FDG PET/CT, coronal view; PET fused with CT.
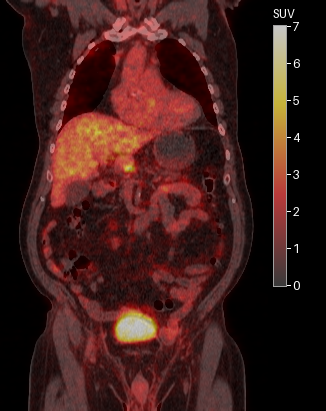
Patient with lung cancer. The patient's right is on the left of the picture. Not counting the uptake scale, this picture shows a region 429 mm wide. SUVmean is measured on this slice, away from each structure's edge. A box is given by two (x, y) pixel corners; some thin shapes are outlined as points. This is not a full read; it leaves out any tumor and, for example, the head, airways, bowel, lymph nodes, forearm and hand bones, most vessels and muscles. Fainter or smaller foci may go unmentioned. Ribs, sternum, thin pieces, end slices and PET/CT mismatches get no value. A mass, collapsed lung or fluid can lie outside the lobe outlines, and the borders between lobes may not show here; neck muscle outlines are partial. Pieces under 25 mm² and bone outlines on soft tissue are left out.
The plane lies in the middle of the trunk.
Bladder (115, 317)-(152, 342): peak above the display maximum of SUV 7. Gallbladder, (65, 180)-(89, 205), mean SUV 1.0. The liver is at (50, 113)-(159, 207), mean SUV 3.2. The middle lobe of the right lung is at (63, 86)-(105, 123), mean SUV 0.8. Upper lobe of the left lung (157, 39)-(215, 125): mean SUV 0.7. Upper lobe of the right lung, (70, 41)-(114, 87), mean SUV 0.8. Pancreas (161, 171)-(178, 181) and (118, 180)-(126, 198) and (129, 178)-(133, 179): mean SUV 1.4. Stomach with its contents, (153, 131)-(194, 168), mean SUV 0.7. The heart muscle is at (147, 88)-(200, 128), mean SUV 2.1. Right atrium, (110, 84)-(138, 125), mean SUV 2.2. Left ventricle, (160, 96)-(194, 123), mean SUV 2.1. The right ventricle is at (136, 103)-(157, 127), mean SUV 2.5. Aorta (121, 45)-(146, 95): mean SUV 2.2. The right external iliac or femoral artery is at (85, 334)-(93, 357). The right femoral vein is at (93, 349)-(95, 352). The portal or splenic vein is at (126, 178)-(138, 189) and (153, 175)-(161, 181) and (100, 160)-(105, 166). The pulmonary trunk is at (143, 68)-(164, 95), mean SUV 2.2. The right iliopsoas muscle is at (66, 315)-(81, 344). Left clavicle, (145, 19)-(158, 31), mean SUV 1.7. Right clavicle (113, 19)-(124, 31): mean SUV 1.8. Sternum at (120, 24)-(150, 38). Right ribs at (104, 30)-(112, 40) and (87, 43)-(93, 48) and (77, 56)-(82, 63) and (69, 69)-(73, 78) and (64, 84)-(69, 93) and (60, 101)-(65, 110) and (56, 120)-(60, 130) and (50, 145)-(54, 151) and (46, 169)-(51, 179) and (40, 197)-(42, 200). Left ribs: (160, 30)-(166, 38) and (179, 39)-(184, 44) and (193, 53)-(199, 59) and (201, 68)-(206, 74) and (208, 84)-(213, 93) and (214, 103)-(217, 112) and (218, 124)-(224, 134) and (226, 150)-(229, 159) and (224, 175)-(229, 183).